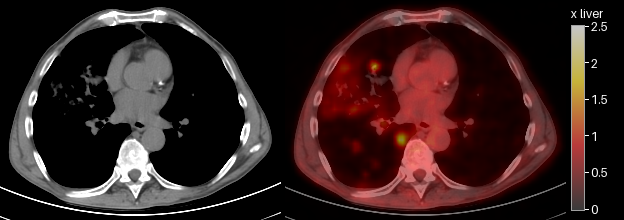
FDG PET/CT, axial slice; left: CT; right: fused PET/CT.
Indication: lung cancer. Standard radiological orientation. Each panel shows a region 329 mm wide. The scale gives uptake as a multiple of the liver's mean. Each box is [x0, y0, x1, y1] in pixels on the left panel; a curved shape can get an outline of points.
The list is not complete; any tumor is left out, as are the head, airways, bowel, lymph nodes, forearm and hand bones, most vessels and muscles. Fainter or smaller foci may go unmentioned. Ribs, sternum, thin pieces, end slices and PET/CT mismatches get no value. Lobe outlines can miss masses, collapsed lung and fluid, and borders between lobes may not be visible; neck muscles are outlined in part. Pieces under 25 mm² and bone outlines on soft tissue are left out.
The slice passes through the chest.
Left lower lobe [150, 113, 243, 185]: mean uptake 0.2 times the liver's. Right lower lobe [34, 101, 130, 187]: mean uptake 0.3 times the liver's. Left upper lobe [143, 23, 243, 119]: mean uptake 0.2 times the liver's. The left atrium is at [117, 90, 159, 119], mean uptake 0.8 times the liver's. The right atrium is at [104, 52, 124, 90], mean uptake 0.7 times the liver's. The aorta is at [123, 64, 148, 88] and [141, 127, 165, 151], mean uptake 0.8 times the liver's. Junction of the right ventricular outflow tract and the main pulmonary artery, [141, 48, 170, 80], mean uptake 0.7 times the liver's. The left deep back muscles are at [140, 186, 177, 205], mean uptake 0.5 times the liver's. The right deep back muscles are at [101, 187, 132, 205], mean uptake 0.6 times the liver's. Left scapula at [250, 145, 260, 151]. Sternum: [114, 11, 156, 22]. The vertebrae (parts of two levels) are at [117, 139, 149, 181] and [129, 184, 142, 196]. Right ribs: [40, 56, 54, 75] and [29, 92, 36, 106] and [26, 118, 32, 137] and [34, 153, 48, 179] and outline 116,167 119,173 118,178 103,192 88,196 70,196 72,192 89,191 101,186 112,176. The left ribs are at [222, 58, 235, 79] and [239, 94, 246, 107] and [240, 124, 249, 144] and [212, 156, 235, 183] and outline 148,164 152,165 160,177 170,183 179,185 181,188 178,189 164,186 148,171.
Focal uptake in the right lung field, in or next to the right lower lobe, at [112, 134, 120, 144]: peak uptake 2.0 times the liver's mean.